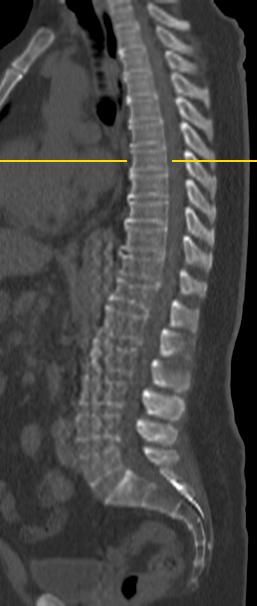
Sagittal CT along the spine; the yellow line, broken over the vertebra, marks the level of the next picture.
The line runs through the body of T7.
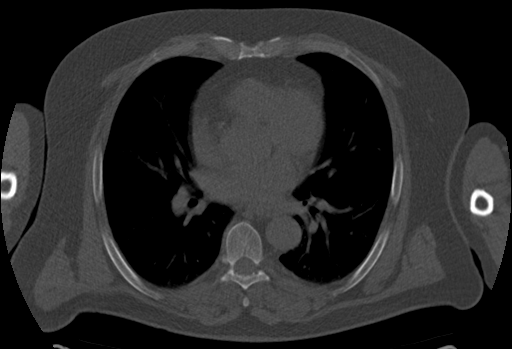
Axial CT, bone window.
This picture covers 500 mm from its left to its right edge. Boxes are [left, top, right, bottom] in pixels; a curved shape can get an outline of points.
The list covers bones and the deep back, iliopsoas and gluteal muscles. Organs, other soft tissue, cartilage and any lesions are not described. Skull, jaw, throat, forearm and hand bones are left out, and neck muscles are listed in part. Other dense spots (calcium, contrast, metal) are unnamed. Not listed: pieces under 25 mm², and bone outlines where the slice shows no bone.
Part of T6: [243, 298, 248, 305]. T7 vertebra at [220, 223, 270, 288]. Left 5th rib: outline 346,50 364,62 364,65 376,75 379,79 379,88 362,69 346,60 344,56 341,57. Left 6th rib: [391, 158, 402, 205]. Left 7th rib: outline 385,232 387,237 384,246 364,277 345,291 334,294 335,290 349,282. The right 6th rib is at [94, 149, 102, 203]. Right 7th rib at outline 103,235 111,239 123,262 142,285 160,297 155,299 140,291 121,274 107,252. Sternum: [235, 44, 267, 58]. The left humerus is at [469, 188, 493, 217]. Right humerus: [1, 171, 17, 200]. Left deep back muscles: [251, 284, 303, 314]. The right deep back muscles are at [191, 284, 239, 314].